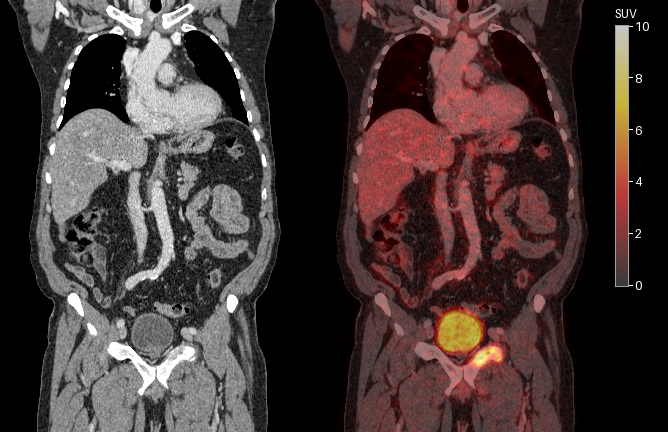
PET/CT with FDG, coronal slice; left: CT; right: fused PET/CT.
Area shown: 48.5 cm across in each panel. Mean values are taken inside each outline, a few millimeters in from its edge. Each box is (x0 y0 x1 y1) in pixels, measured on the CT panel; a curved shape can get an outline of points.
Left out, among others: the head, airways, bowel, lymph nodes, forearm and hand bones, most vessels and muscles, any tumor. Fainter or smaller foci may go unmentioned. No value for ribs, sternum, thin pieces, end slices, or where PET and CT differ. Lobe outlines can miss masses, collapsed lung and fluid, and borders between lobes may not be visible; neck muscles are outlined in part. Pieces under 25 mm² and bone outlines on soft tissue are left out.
The plane lies in the middle of the trunk.
On this slice:
- Urinary bladder: (131 314 172 353); peak SUV 7.8 in this picture
- Liver: (50 108 147 223) and (175 134 186 141); SUVmean about 2.4
- Right lower lobe: outline 85,105 93,107 88,107 74,113 59,128 65,110
- Right middle lobe: (65 77 127 121); SUVmean about 0.6
- Left upper lobe: outline 189,31 197,31 204,34 222,51 235,75 240,102 247,119 246,123 233,115 231,107 217,88 205,82 197,74 193,60 188,55 185,46 186,39 184,36; SUVmean about 0.6
- Right upper lobe: (71 34 124 79); SUVmean about 0.6
- Pancreas: (180 163 197 181); SUVmean about 2.2
- Stomach: (163 131 214 153); SUVmean about 2.3
- Left thyroid lobe: (168 0 173 2)
- Right thyroid lobe: (134 0 156 21); SUVmean about 1.3
- Myocardium: outline 191,81 203,82 214,88 221,99 221,110 211,123 202,128 177,130 168,124 165,114 181,124 188,125 198,123 208,118 212,113 214,106 212,96 202,87 191,87 178,96 172,95 177,86; SUVmean about 1.7
- Right atrium: (124 90 164 130); SUVmean about 2.0
- Left ventricle: (163 88 213 124); SUVmean about 2.1
- Aorta: (134 39 170 109) and (151 185 173 273); SUVmean about 2.0
- Left external iliac or femoral artery: (188 326 196 333)
- Left common iliac artery: (151 275 154 278)
- Right iliac artery: (125 271 151 288) and (116 319 123 327); SUVmean about 1.7
- Left external iliac or femoral vein: (181 328 192 340); SUVmean about 1.7
- Right iliac or femoral vein: (118 326 125 338)
- Inferior vena cava: (127 172 147 259) and (141 128 151 136); SUVmean about 1.9
- Portal and splenic vein: (94 158 131 171) and (177 178 181 181); SUVmean about 1.9
- Pulmonary artery: (157 63 174 83); SUVmean about 1.9
- Left iliopsoas: (198 300 229 375); SUVmean about 0.9
- Right iliopsoas: (84 305 115 346) and (82 359 98 383); SUVmean about 0.8
- Left pubic bone: outline 181,345 192,347 194,352 189,358 179,360 170,369 166,379 166,387 157,379 157,367 169,357 171,351; SUVmean about 1.9 away from the focus
- Left ilium: (227 294 237 312); SUVmean about 1.7
- Right acetabulum and pubic bone: outline 111,341 128,345 144,363 153,369 154,377 142,390 142,394 139,394 138,390 143,385 143,377 128,357 116,359 108,352 107,348; SUVmean about 1.5
- Right ilium: (68 293 83 315) and (87 323 95 334); SUVmean about 1.3
- Left clavicle: (162 3 192 27); SUVmean about 1.2
- Right clavicle: (106 6 141 34); SUVmean about 1.3
- Right ribs: (109 26 122 34) and (88 34 97 40) and (75 45 81 53) and (68 62 72 68) and (64 79 69 88) and (61 97 65 106) and (57 116 61 127) and (50 144 54 154) and (46 173 50 182)
- Left ribs: (181 24 195 30) and (210 35 216 42) and (224 53 231 60) and (234 68 239 77) and (240 90 243 100) and (247 111 251 120) and (254 129 258 140) and (262 155 265 165) and (262 189 265 198)
A focus of increased uptake lies at the edge of the left pubic bone, at (162 345 195 366); peak SUV 8.9 in this picture.